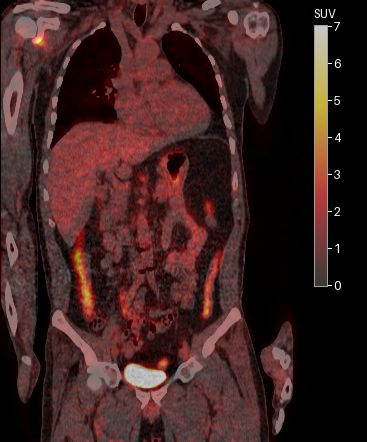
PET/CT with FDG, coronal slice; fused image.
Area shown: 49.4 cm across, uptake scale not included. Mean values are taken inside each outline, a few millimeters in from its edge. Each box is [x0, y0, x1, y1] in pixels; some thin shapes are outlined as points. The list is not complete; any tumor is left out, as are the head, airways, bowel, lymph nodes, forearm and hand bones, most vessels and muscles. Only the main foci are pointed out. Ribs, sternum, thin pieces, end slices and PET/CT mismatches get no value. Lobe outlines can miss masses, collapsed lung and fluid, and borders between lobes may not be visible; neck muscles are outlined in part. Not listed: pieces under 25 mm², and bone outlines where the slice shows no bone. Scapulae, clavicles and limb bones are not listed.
The plane lies in the middle of the trunk.
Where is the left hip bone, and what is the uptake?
Outline 233,307 238,309 240,316 219,335 213,343 213,349 205,357 203,355 205,341 219,329 and [174, 356, 199, 381] and [151, 386, 166, 405]; SUVmean about 0.9.
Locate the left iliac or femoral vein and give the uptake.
At [178, 346, 187, 359]; SUVmean about 1.6.
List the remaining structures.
Right ribs: [91, 22, 104, 33] and [72, 39, 80, 48] and [64, 58, 69, 68] and [56, 77, 62, 87] and [53, 97, 56, 108] and [51, 112, 55, 124] and [47, 131, 52, 147] and [43, 159, 47, 171] and [44, 189, 47, 199] and [49, 219, 53, 226]
Aorta: [137, 212, 152, 265] and [135, 41, 158, 68] and [141, 84, 157, 98]; SUVmean about 1.2
Stomach: [157, 152, 188, 184]; SUVmean about 1.3
Right gluteus medius: [53, 346, 59, 357]
Left ribs: [171, 24, 186, 33] and [194, 37, 200, 46] and [208, 56, 213, 65] and [215, 75, 221, 87] and [220, 96, 226, 108] and [224, 116, 230, 128] and [229, 137, 234, 153] and [232, 172, 237, 188]
Right gluteus minimus: [60, 333, 77, 362]; SUVmean about 0.6
Right hip bone: outline 57,309 61,311 69,327 91,348 97,361 108,361 116,365 121,379 114,387 109,387 102,377 98,377 92,372 87,372 87,365 81,348 73,342 64,330 55,327 51,321 53,313 and [136, 390, 148, 407]; SUVmean about 0.9
Inferior vena cava: [129, 242, 139, 267]
Myocardium: outline 170,82 188,84 207,103 207,108 210,110 210,123 205,130 191,136 176,136 175,134 164,132 157,126 153,109 160,114 167,124 176,129 195,129 204,123 205,114 198,99 185,89 164,91 162,86; SUVmean about 1.0
Left ventricle: [152, 88, 204, 128]; SUVmean about 1.2
Right iliac or femoral artery: outline 139,273 144,273 144,278 136,288 130,300 130,304 126,306 126,294 and [112, 337, 116, 345]
Left iliac or femoral artery: [147, 273, 157, 293] and [182, 341, 188, 349]
Right middle lobe: [58, 82, 114, 115]; SUVmean about 0.6
Left iliopsoas: outline 224,313 226,319 222,327 208,336 201,346 200,355 205,363 203,364 189,353 188,348 192,337 and [200, 371, 222, 400]; SUVmean about 0.8
Right ventricle: [148, 124, 154, 130]
Left gluteus medius: [237, 341, 241, 347]
Right atrium: [117, 92, 152, 132]; SUVmean about 1.3
Portal and splenic vein: [105, 169, 127, 192] and [152, 193, 157, 198]; SUVmean about 1.4
Left gluteus minimus: [220, 326, 237, 351]; SUVmean about 0.8
Right upper lobe: [61, 24, 120, 87]; SUVmean about 0.4
Liver: [48, 124, 175, 246]; SUVmean about 1.5
Right iliac or femoral vein: [112, 346, 117, 359]
Pancreas: [107, 189, 127, 220] and [155, 180, 168, 201]; SUVmean about 1.3
Left upper lobe: [162, 32, 222, 113]; SUVmean about 0.4
Right iliopsoas: [73, 320, 114, 360] and [79, 393, 94, 411]; SUVmean about 0.8
Right lower lobe: [51, 99, 114, 145]; SUVmean about 0.4
Pulmonary artery: [139, 60, 169, 80]; SUVmean about 1.1
Focal uptake at the level of the chest, 15 cm right of the midline, at [34, 36, 44, 46]: peak SUV 5.1 in this picture.
Further areas of uptake in the abdomen or pelvis: [124, 363, 165, 387], [74, 251, 80, 274], [82, 287, 89, 304], [205, 309, 207, 314], [81, 275, 83, 280] and [206, 302, 207, 306]; brightest of these: peak over SUV 7, where the scale ends.